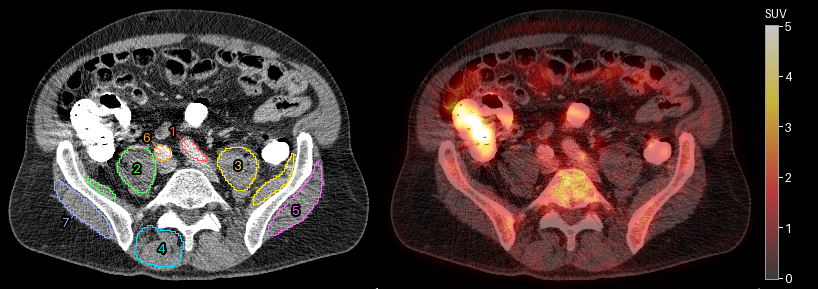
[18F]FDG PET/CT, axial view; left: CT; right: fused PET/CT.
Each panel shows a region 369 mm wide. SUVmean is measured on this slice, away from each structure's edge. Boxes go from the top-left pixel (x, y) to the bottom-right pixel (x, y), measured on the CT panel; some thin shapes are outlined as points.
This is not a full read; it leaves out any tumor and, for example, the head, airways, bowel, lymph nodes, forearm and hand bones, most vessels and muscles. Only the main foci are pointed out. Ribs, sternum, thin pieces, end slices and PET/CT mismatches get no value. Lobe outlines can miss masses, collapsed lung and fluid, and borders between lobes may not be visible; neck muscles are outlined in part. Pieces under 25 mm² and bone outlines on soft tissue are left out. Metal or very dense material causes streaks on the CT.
Pelvic level.
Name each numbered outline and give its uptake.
1: left iliac artery
2: right psoas and iliacus, SUVmean 0.6
3: left psoas and iliacus, SUVmean 0.7
4: right deep back muscles, SUVmean 0.6
5: left gluteus medius, SUVmean 0.5
6: right iliac artery
7: right gluteus medius, SUVmean 0.4
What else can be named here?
Left iliac vein: (188, 158) to (215, 178)
Right iliac vein: (159, 159) to (175, 173)
Left deep back muscles: (194, 231) to (243, 267); SUVmean 0.6
Left ilium: outline (301, 133) (309, 134) (312, 141) (312, 170) (303, 184) (273, 211) (260, 246) (250, 252) (245, 243) (248, 219) (290, 180); SUVmean 1.8
Right ilium: outline (64, 141) (72, 145) (76, 167) (83, 180) (129, 215) (132, 240) (126, 249) (119, 244) (107, 216) (65, 180) (56, 161) (57, 148); SUVmean 1.6
Vertebra: (147, 169) to (228, 209) and outline (171, 214) (186, 226) (195, 225) (209, 217) (217, 229) (198, 229) (192, 236) (191, 248) (186, 249) (185, 235) (177, 227) (159, 226); SUVmean 2.7
There is increased uptake outside the named organs at (75, 107) to (107, 142) (peak above SUV 5, the top of the scale).